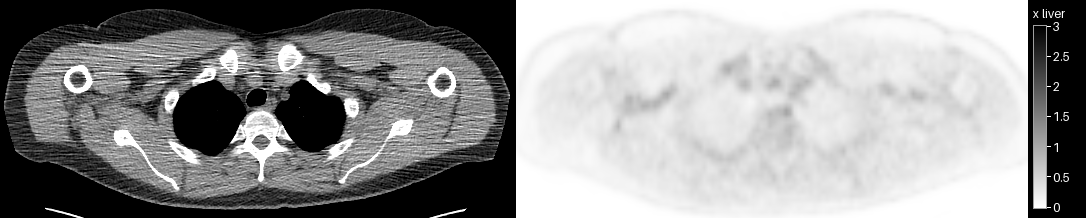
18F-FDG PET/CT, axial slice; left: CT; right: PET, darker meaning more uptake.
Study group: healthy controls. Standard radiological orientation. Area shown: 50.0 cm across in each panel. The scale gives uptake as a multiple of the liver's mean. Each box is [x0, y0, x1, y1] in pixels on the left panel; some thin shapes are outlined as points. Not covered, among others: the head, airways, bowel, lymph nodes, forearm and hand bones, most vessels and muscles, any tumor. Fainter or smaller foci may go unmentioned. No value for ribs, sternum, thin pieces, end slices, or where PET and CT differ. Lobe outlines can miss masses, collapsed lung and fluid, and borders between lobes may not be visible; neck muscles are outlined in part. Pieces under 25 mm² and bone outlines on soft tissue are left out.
Thoracic level.
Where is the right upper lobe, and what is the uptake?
At [175, 83, 244, 152]; mean uptake 0.3 times the liver's.
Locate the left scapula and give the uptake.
Outline 401,118 412,120 408,132 403,136 391,137 372,160 356,167 344,181 340,181 350,169 367,161 379,150 393,124; mean uptake 0.3 times the liver's.
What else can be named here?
Right scapula: outline 119,129 128,131 152,166 171,178 176,188 159,176 135,147 120,146 116,142 114,132; mean uptake 0.4 times the liver's
Right clavicle: [218, 47, 239, 71]; mean uptake 0.6 times the liver's
Left ribs: [308, 75, 330, 92] and [345, 99, 357, 117] and [279, 127, 288, 138] and [329, 139, 351, 158]
Right ribs: [192, 68, 214, 83] and [164, 91, 177, 110] and [233, 126, 243, 140] and [171, 142, 196, 163]
Left upper lobe: [276, 83, 340, 149]; mean uptake 0.3 times the liver's
Vertebra: outline 258,111 273,116 277,124 274,140 287,148 287,151 275,151 265,158 262,180 258,180 260,161 251,152 232,155 232,150 246,141 246,121; mean uptake 0.6 times the liver's
Left deep back muscles: [268, 155, 294, 181]; mean uptake 0.4 times the liver's
Right humerus: [64, 65, 92, 92]; mean uptake 0.3 times the liver's
Left clavicle: [277, 45, 303, 71]; mean uptake 0.4 times the liver's
Left humerus: [427, 67, 455, 97]; mean uptake 0.3 times the liver's
Right deep back muscles: [224, 155, 257, 181]; mean uptake 0.5 times the liver's